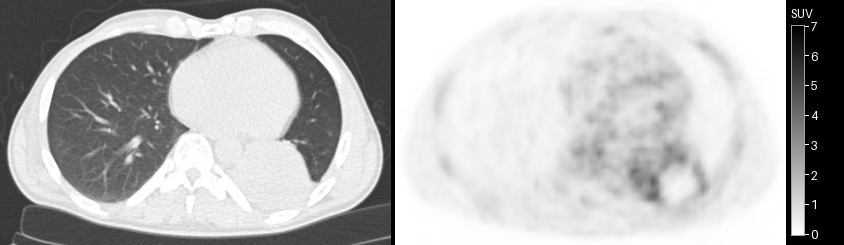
18F-FDG PET/CT, axial slice (lung window); left: CT; right: PET, darker meaning more uptake.
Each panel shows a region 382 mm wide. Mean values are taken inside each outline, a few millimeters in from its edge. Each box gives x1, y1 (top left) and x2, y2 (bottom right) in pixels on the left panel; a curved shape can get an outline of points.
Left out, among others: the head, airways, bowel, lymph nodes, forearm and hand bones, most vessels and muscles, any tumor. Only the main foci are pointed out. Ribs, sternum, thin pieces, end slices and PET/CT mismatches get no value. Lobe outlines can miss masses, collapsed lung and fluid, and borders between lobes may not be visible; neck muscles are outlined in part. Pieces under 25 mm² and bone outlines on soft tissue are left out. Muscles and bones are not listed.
The slice passes through the chest.
| Structure | Location | Uptake |
|---|---|---|
| right lower lobe | x1=47 y1=64 x2=189 y2=202 | SUVmean 0.4 |
| right middle lobe | x1=70 y1=32 x2=213 y2=105 | SUVmean 0.3 |
| left upper lobe | x1=256 y1=35 x2=341 y2=181 | SUVmean 0.4 |
| myocardium | outline 264,66 283,66 292,75 298,87 298,103 286,125 278,131 257,134 253,126 273,120 284,108 287,102 284,83 278,77 258,82 228,81 240,73 | SUVmean 1.7 |
| left atrium | x1=191 y1=100 x2=252 y2=131 | SUVmean 1.2 |
| right atrium | x1=171 y1=56 x2=218 y2=114 | SUVmean 1.0 |
| left ventricle | x1=224 y1=78 x2=286 y2=125 | SUVmean 1.4 |
| right ventricle | x1=207 y1=43 x2=279 y2=85 | SUVmean 1.1 |
| aorta | x1=214 y1=136 x2=241 y2=162 | SUVmean 1.3 |
There is a focus of increased uptake in the chest, left of the midline, next to a left rib (peak SUV 4.3 in this picture), at x1=233 y1=158 x2=265 y2=201. Focal uptake in the chest, left of the midline, at x1=265 y1=144 x2=290 y2=169: peak SUV 3.4 in this picture. Focal uptake in the chest, left of the midline, next to a left rib, at x1=306 y1=182 x2=310 y2=191: peak SUV 2.9 in this picture.